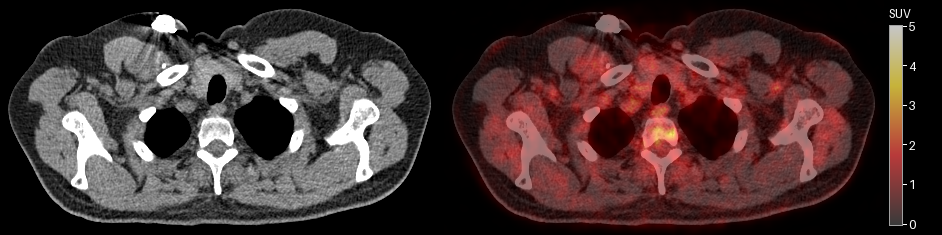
18F-FDG PET/CT, axial slice; left: CT; right: fused PET/CT.
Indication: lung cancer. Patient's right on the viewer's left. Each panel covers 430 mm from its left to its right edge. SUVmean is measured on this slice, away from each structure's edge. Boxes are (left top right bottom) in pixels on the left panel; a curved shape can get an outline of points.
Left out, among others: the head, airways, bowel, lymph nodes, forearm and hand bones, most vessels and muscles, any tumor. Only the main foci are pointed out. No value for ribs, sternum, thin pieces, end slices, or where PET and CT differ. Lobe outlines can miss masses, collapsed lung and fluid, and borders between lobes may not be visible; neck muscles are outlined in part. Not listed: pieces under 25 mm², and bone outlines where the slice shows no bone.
Level of the thoracic inlet.
[{"structure": "upper lobe of the left lung", "location": "(236 98 291 157)", "uptake": "mean SUV 0.5"}, {"structure": "upper lobe of the right lung", "location": "(145 109 189 152)", "uptake": "mean SUV 0.5"}, {"structure": "left lobe of the thyroid", "location": "(214 61 241 88)", "uptake": "mean SUV 1.3"}, {"structure": "right lobe of the thyroid", "location": "(192 61 213 97)", "uptake": "mean SUV 1.4"}, {"structure": "left paraspinal muscles", "location": "(222 160 255 190)", "uptake": "mean SUV 1.2"}, {"structure": "right paraspinal muscles", "location": "(175 158 211 190)", "uptake": "mean SUV 1.0"}, {"structure": "left clavicle", "location": "(239 54 274 77)", "uptake": "mean SUV 0.5"}, {"structure": "right clavicle", "location": "(157 65 187 86)", "uptake": "mean SUV 0.8"}, {"structure": "left scapula", "location": "(327 99 378 181)", "uptake": "mean SUV 0.9"}, {"structure": "right scapula", "location": "(62 111 109 188)", "uptake": "mean SUV 0.9"}, {"structure": "vertebra", "location": "(198 118 232 146) and outline 230,149 237,150 237,154 221,166 218,175 220,193 216,193 212,167 198,156 198,152 204,150 212,157 218,158", "uptake": "mean SUV 2.3"}, {"structure": "right ribs", "location": "(139 107 155 120) and (135 141 152 160)"}, {"structure": "left ribs", "location": "(279 98 297 111) and (290 130 301 151)"}]